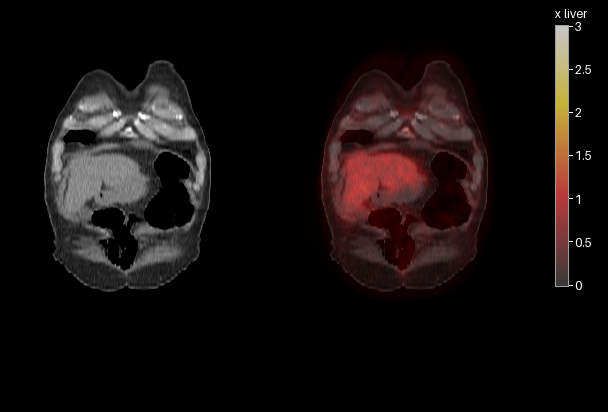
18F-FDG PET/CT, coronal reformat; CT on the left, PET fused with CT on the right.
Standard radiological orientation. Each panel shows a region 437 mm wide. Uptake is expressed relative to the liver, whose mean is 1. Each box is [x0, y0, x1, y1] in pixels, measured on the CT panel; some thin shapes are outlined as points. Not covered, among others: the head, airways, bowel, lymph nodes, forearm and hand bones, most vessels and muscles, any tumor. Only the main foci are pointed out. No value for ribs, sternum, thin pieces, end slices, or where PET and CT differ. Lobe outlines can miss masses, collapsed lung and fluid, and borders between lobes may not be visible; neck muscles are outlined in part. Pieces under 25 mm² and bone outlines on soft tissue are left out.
The plane lies in the front part of the trunk.
Anatomy and uptake:
Gallbladder: [77, 209, 90, 217]
Liver: [64, 156, 146, 217]; here 0.8 times the whole liver's mean
Right middle lobe: [64, 131, 93, 143]
Stomach: [94, 190, 118, 205]; mean uptake 0.4 times the liver's